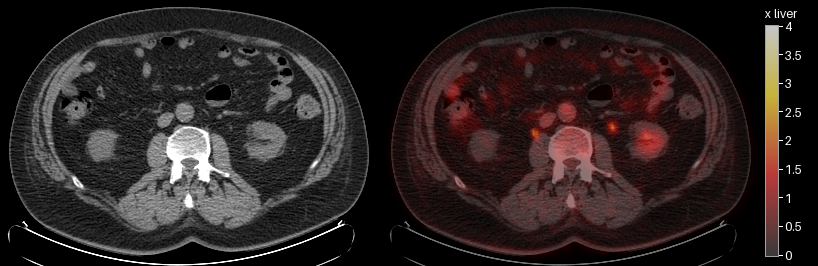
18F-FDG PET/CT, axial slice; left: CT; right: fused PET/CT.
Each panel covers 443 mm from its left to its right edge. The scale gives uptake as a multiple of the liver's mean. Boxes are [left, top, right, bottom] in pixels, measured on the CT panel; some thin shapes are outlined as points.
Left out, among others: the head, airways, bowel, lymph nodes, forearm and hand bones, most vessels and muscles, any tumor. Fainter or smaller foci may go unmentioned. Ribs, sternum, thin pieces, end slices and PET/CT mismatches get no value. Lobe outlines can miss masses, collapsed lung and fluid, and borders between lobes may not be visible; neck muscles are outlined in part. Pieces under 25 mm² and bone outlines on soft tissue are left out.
Abdomen.
| Structure | Location | Uptake |
|---|---|---|
| left kidney | [247, 121, 285, 159] | - |
| right kidney | [87, 129, 116, 161] | - |
| aorta | [175, 103, 193, 121] | mean uptake 1.0 times the liver's |
| inferior vena cava | [157, 113, 173, 126] | - |
| left deep back muscles | [196, 178, 257, 224] | mean uptake 0.2 times the liver's |
| right deep back muscles | [122, 182, 182, 226] | mean uptake 0.3 times the liver's |
| left psoas | [211, 135, 228, 166] | mean uptake 0.4 times the liver's |
| right psoas | [148, 135, 165, 168] | mean uptake 0.4 times the liver's |
| vertebrae (parts of two levels) | [167, 127, 228, 182] and [176, 170, 181, 177] and [199, 173, 203, 179] and [184, 195, 191, 206] | mean uptake 0.8 times the liver's |
| right rib | [73, 177, 82, 187] | - |
Further areas of uptake in the abdomen or pelvis: [151, 131, 155, 135]; peak uptake 2.5 times the liver's mean.